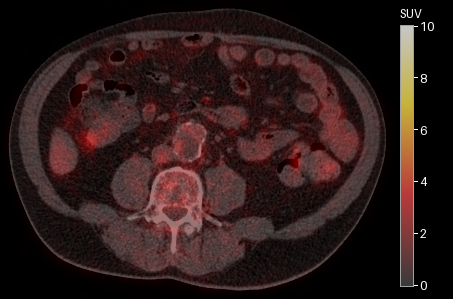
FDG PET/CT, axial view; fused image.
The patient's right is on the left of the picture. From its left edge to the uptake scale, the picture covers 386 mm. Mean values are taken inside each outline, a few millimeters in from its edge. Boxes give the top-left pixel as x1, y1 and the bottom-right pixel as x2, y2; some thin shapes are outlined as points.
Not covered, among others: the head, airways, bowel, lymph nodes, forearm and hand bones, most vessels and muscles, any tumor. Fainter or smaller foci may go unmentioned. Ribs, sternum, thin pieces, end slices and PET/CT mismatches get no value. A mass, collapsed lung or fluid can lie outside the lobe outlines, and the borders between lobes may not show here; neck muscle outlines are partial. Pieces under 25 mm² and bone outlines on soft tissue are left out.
Abdomen.
| Structure | Location | Uptake |
|---|---|---|
| liver | x1=50 y1=128 x2=77 y2=173 | - |
| aorta | x1=173 y1=122 x2=205 y2=161 | SUVmean 1.5 |
| inferior vena cava | x1=152 y1=144 x2=174 y2=161 | SUVmean 1.8 |
| left deep back muscles | x1=181 y1=230 x2=240 y2=272 | SUVmean 0.8 |
| right deep back muscles | x1=104 y1=224 x2=168 y2=267 | SUVmean 0.8 |
| left psoas | x1=206 y1=167 x2=243 y2=214 | SUVmean 0.9 |
| right psoas | x1=113 y1=158 x2=151 y2=206 | SUVmean 0.9 |
| vertebrae (parts of two levels) | outline 175,167 199,178 202,188 200,206 204,213 219,221 220,226 203,218 198,229 184,221 175,231 172,252 172,230 166,221 156,223 143,217 127,218 149,204 156,176 and x1=186 y1=225 x2=192 y2=232 | SUVmean 1.8 |